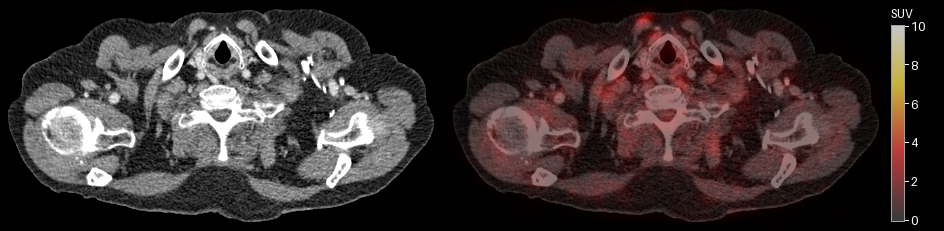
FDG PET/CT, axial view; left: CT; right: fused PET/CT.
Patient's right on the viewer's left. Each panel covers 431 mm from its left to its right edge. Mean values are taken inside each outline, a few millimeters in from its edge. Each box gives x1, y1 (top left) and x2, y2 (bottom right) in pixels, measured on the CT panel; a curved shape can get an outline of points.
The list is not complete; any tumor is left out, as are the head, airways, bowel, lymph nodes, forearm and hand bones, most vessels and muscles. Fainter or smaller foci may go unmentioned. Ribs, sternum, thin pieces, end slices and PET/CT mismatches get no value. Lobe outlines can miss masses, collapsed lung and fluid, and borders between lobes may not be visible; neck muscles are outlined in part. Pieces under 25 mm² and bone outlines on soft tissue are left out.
Level of the thoracic inlet.
[{"structure": "right thyroid lobe", "location": "x1=194 y1=51 x2=205 y2=71"}, {"structure": "left deep back muscles", "location": "x1=231 y1=126 x2=258 y2=161", "uptake": "SUVmean 1.0"}, {"structure": "right deep back muscles", "location": "x1=186 y1=126 x2=214 y2=158", "uptake": "SUVmean 1.0"}, {"structure": "left clavicle", "location": "x1=256 y1=42 x2=277 y2=66", "uptake": "SUVmean 0.6"}, {"structure": "right clavicle", "location": "x1=162 y1=51 x2=183 y2=80", "uptake": "SUVmean 1.1"}, {"structure": "left humerus", "location": "x1=370 y1=116 x2=387 y2=137"}, {"structure": "right humerus", "location": "x1=41 y1=105 x2=93 y2=157", "uptake": "SUVmean 0.8"}, {"structure": "left scapula", "location": "x1=318 y1=112 x2=374 y2=186", "uptake": "SUVmean 0.8"}, {"structure": "right scapula", "location": "x1=90 y1=117 x2=135 y2=152 and x1=86 y1=167 x2=110 y2=185", "uptake": "SUVmean 0.9"}, {"structure": "vertebrae (parts of two levels)", "location": "x1=200 y1=85 x2=234 y2=105 and outline 234,99 239,99 242,110 256,110 264,119 261,122 246,119 232,124 225,134 227,158 220,159 222,140 207,119 185,127 179,124 179,120 183,113 204,111 215,122 225,122 232,113 226,106", "uptake": "SUVmean 1.2"}, {"structure": "left rib", "location": "x1=261 y1=103 x2=282 y2=114"}]
Focal uptake in the lower neck, right of the midline, at x1=193 y1=14 x2=204 y2=23: peak SUV 3.6 in this picture. A focus of increased uptake lies in the lower neck, near the midline, next to the spine, at x1=230 y1=77 x2=240 y2=87; peak SUV 3.0 in this picture.